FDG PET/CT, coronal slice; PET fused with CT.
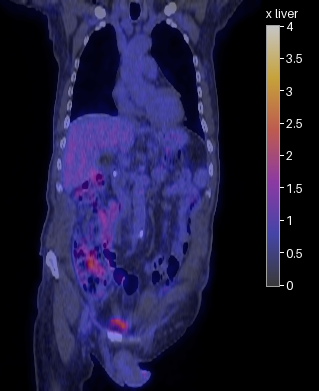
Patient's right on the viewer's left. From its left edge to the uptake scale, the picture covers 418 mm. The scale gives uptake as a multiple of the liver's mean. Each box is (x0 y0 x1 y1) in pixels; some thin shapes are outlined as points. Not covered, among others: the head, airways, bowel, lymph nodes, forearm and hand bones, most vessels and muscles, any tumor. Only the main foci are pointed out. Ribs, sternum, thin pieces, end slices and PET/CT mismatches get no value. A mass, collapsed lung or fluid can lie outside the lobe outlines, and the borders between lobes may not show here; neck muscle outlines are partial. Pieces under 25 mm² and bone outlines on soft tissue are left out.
The plane lies in the middle of the trunk.
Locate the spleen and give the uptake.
At (194 169 206 187); mean uptake 0.8 times the liver's.
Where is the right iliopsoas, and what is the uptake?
At (60 278 79 324); mean uptake 0.4 times the liver's.
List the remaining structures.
Portal and splenic vein: (101 147 116 159) and (118 156 127 162) and (147 153 150 155)
Right pubic bone near the pubic tubercle: (108 332 121 340)
Right external iliac or femoral artery: (80 307 88 331)
Right ribs: (95 19 105 30) and (84 38 88 46) and (75 59 78 68) and (71 72 75 80) and (69 88 72 96) and (67 100 71 108) and (64 116 69 127) and (61 138 64 149) and (57 160 60 168) and (56 185 61 190)
Right common iliac artery: (132 235 137 243)
Right femoral vein: (87 322 90 327)
Right upper lobe: (76 25 119 80); mean uptake 0.2 times the liver's
Inferior vena cava: (125 116 136 124) and (122 191 129 205)
Right atrium: (111 81 140 115); mean uptake 0.7 times the liver's
Myocardium: outline 158,88 172,88 173,91 179,94 184,109 183,118 179,124 168,124 165,127 164,124 151,124 146,118 145,113 151,119 156,119 157,122 173,122 174,119 178,118 180,109 177,105 177,100 174,99 171,93 156,93
Left ribs: (166 19 176 27) and (184 34 187 43) and (194 56 196 65) and (196 72 199 80) and (198 88 201 96) and (198 103 202 112) and (202 119 206 130) and (207 141 212 152) and (209 166 212 174) and (207 191 209 196)
Left thyroid lobe: (140 0 146 18)
Right thyroid lobe: (120 0 128 18)
Pulmonary artery: (139 59 156 77); mean uptake 0.7 times the liver's
Pancreas: (150 144 159 162) and (116 172 127 184)
Liver: (62 113 153 193); mean uptake on this slice 1.0 times the whole liver's mean
Right middle lobe: (71 78 116 118); mean uptake 0.2 times the liver's
Right clavicle: (95 6 105 18)
Left lower lobe: (197 128 203 137)
Right lower lobe: (92 109 100 112)
Right ilium: (46 250 58 277)
Left ventricle: (144 91 179 121); mean uptake 0.7 times the liver's
Gallbladder: (100 166 104 171)
Left clavicle: (165 3 175 15)
Stomach: (153 128 187 149); mean uptake 0.8 times the liver's
Left upper lobe: (151 22 201 130); mean uptake 0.2 times the liver's
Aorta: (120 38 150 99) and (133 175 144 234); mean uptake 0.7 times the liver's
There is increased uptake outside the named organs at (88 260 93 268) (peak uptake 2.3 times the liver's mean). Uptake is also increased at (114 319 124 327) (peak uptake 2.2 times the liver's mean).